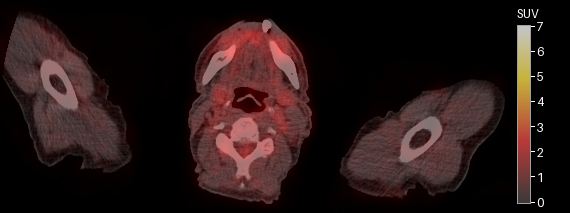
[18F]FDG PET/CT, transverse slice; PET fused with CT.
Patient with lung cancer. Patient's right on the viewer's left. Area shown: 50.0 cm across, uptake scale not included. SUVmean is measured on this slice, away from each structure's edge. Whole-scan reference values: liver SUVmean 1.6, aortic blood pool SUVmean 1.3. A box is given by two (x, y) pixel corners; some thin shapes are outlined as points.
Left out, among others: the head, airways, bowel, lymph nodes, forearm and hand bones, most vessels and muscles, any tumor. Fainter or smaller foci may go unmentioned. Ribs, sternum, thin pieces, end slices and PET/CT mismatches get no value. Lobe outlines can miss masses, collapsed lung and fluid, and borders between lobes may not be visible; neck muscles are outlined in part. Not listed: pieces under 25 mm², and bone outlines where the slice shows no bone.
Level of the middle cervical spine.
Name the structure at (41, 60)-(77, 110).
Right humerus, SUVmean about 0.6.
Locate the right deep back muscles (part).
At (220, 168)-(228, 176).
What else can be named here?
Left humerus: (398, 117)-(440, 163); SUVmean about 0.6
Left deep back muscles (part): (252, 162)-(263, 179)
Cervical vertebrae (parts of two levels): (232, 119)-(257, 136) and (214, 123)-(223, 128) and (231, 132)-(239, 139) and outline (218, 134) (225, 135) (243, 159) (266, 139) (271, 139) (273, 150) (248, 163) (248, 178) (245, 174) (238, 178) (237, 162) (231, 154) (218, 147) and (252, 134)-(257, 141); SUVmean about 1.6